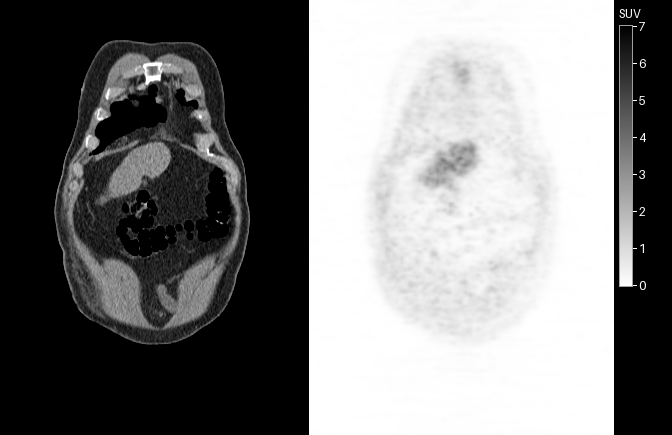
18F-FDG PET/CT, coronal view; CT on the left, PET in inverted gray scale on the right.
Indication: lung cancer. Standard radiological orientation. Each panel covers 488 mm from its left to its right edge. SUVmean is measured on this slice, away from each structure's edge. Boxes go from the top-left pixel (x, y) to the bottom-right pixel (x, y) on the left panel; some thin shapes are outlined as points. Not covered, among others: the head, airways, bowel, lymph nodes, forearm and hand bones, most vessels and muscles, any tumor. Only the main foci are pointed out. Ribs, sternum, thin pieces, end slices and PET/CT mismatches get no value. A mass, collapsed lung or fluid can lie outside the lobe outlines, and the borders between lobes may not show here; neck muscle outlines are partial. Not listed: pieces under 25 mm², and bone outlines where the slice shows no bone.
The plane lies in the front part of the trunk.
The liver is at (96, 142) to (170, 203), SUVmean 2.3. Left upper lobe: outline (180, 88) (184, 92) (183, 96) (185, 101) (196, 101) (196, 108) (192, 104) (185, 104) (184, 102) (181, 102) (179, 100) (176, 96) (178, 95) (178, 90). Sternum at (143, 62) to (161, 83). Right ribs: (106, 90) to (108, 98) and (94, 111) to (100, 119) and (85, 137) to (88, 143).